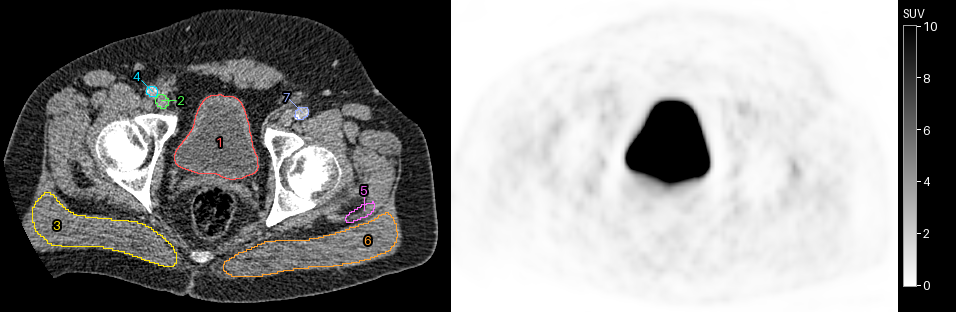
FDG PET/CT, axial slice; left: CT; right: PET, darker meaning more uptake.
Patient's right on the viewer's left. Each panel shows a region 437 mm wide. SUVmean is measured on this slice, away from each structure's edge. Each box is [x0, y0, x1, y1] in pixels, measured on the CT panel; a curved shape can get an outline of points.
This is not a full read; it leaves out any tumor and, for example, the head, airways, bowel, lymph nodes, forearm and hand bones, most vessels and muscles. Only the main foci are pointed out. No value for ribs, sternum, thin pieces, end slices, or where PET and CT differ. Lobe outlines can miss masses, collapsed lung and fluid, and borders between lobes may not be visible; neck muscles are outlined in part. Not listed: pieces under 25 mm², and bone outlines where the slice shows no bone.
The slice passes through the pelvis.
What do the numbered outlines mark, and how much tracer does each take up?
1: urinary bladder, peak above SUV 10, the top of the scale
2: right external iliac or femoral vein
3: right gluteus maximus, SUVmean 0.4
4: right external iliac or femoral artery
5: left gluteus medius
6: left gluteus maximus, SUVmean 0.6
7: left femoral artery
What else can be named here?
Left external iliac or femoral vein: [278, 110, 293, 125]
Right gluteus medius: [46, 126, 82, 194]; SUVmean 0.9
Left gluteus minimus: [345, 175, 356, 194]
Right gluteus minimus: [75, 150, 102, 182]
Left iliopsoas: [301, 110, 345, 142]; SUVmean 0.8
Right iliopsoas: [106, 84, 143, 111]; SUVmean 0.7
Left hip bone around the acetabulum: [264, 127, 314, 226]; SUVmean 0.9
Right hip bone around the acetabulum: outline 147,114 177,118 173,133 163,141 154,163 148,187 150,210 109,174 114,167 130,167 137,162 143,140 134,126 137,123 135,118; SUVmean 1.1
Coccyx or lowest sacrum: [194, 252, 210, 262]
Left femur: [287, 146, 340, 201]; SUVmean 0.3
Right femur: [96, 120, 147, 171]; SUVmean 0.5